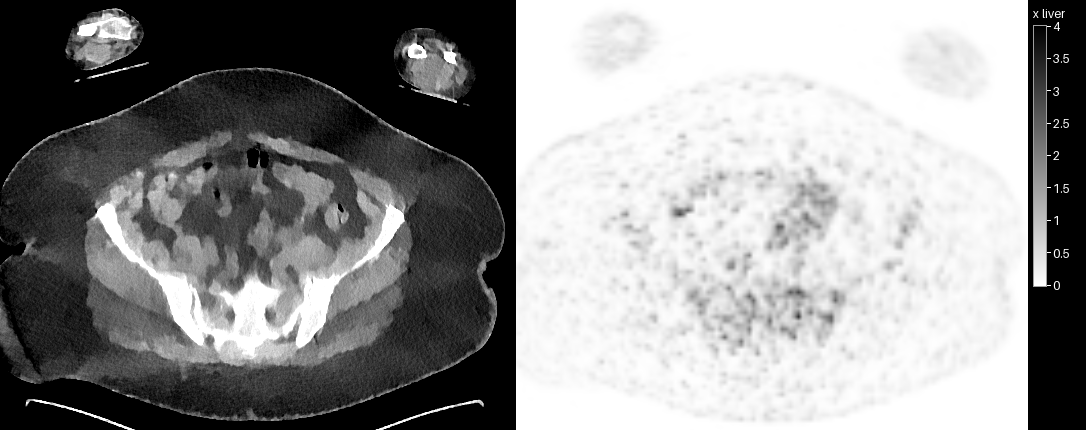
PET/CT with FDG, transverse slice; left: CT; right: PET, darker meaning more uptake.
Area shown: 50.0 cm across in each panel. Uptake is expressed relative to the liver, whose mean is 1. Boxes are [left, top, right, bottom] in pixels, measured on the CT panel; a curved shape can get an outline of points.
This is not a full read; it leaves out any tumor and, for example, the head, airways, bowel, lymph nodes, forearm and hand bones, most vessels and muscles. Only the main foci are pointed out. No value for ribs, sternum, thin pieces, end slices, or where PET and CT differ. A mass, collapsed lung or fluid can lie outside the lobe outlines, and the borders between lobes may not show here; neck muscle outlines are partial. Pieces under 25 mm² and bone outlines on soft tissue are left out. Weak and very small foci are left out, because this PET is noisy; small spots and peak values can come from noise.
Pelvic level.
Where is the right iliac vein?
At [209, 250, 217, 263].
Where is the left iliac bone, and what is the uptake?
Outline 390,205 403,212 400,225 377,256 345,274 335,284 323,325 311,339 298,346 299,330 310,309 313,280 327,280 364,257 378,240; about 1.0 x liver.
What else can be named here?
Right gluteus maximus: outline 91,285 187,338 202,350 202,358 188,360 127,345 104,331 95,320 97,315 89,297; about 0.2 x liver
Left iliac artery: [283, 237, 290, 248]
Right iliopsoas muscle: [123, 221, 211, 275]; about 0.3 x liver
Sacrum: [190, 278, 311, 354]; about 1.0 x liver
Left gluteus maximus: outline 394,289 399,289 399,303 376,335 344,351 306,357 306,353 340,319; about 0.2 x liver
Right gluteus medius: [86, 235, 166, 311]; about 0.2 x liver
Left paraspinal muscles: [258, 341, 288, 363]; about 0.2 x liver
Right iliac artery: [204, 241, 214, 249]
Left gluteus medius: outline 400,230 405,230 408,235 404,269 364,300 342,311 332,311 332,298 341,282 380,258; about 0.3 x liver
Right paraspinal muscles: [217, 341, 245, 361]; about 0.3 x liver
Right iliac bone: outline 106,203 114,208 123,239 136,254 156,272 186,281 191,294 192,314 201,335 200,343 195,342 173,319 166,294 158,281 127,259 113,242 96,214; about 0.8 x liver
Left iliac vein: [277, 252, 288, 268]
Left iliopsoas muscle: [288, 221, 379, 274]; about 0.3 x liver